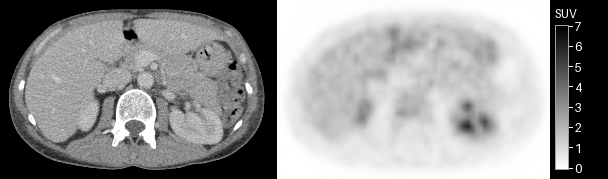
FDG PET/CT, transverse slice; CT on the left, PET in inverted gray scale on the right.
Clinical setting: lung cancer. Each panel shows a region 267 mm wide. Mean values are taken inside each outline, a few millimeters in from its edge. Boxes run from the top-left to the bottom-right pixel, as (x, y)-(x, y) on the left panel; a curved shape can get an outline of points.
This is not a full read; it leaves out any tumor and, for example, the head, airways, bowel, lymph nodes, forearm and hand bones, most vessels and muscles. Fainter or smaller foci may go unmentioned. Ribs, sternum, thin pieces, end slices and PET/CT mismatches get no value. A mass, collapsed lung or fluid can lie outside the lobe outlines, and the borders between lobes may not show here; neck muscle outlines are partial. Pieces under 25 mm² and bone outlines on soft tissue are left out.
The slice passes through the abdomen.
Structures:
Left kidney: (169, 109)-(222, 143); SUVmean 3.0
Right kidney: (80, 103)-(97, 129)
Liver: (24, 20)-(125, 142) and (134, 20)-(216, 52); SUVmean 1.8
Pancreas: outline (138, 44) (154, 47) (184, 63) (176, 72) (171, 72) (156, 54) (141, 49) (134, 55) (136, 65) (131, 66) (126, 60) (126, 52) and (198, 80)-(217, 105)
Stomach: (195, 43)-(228, 76); SUVmean 2.1
Aorta: (137, 72)-(153, 88)
Inferior vena cava: (103, 69)-(130, 89); SUVmean 1.1
Portal and splenic vein: (135, 50)-(157, 65)
Left deep back muscles: (141, 138)-(197, 166); SUVmean 0.6
Right deep back muscles: (69, 138)-(130, 165); SUVmean 0.7
Left psoas: (157, 100)-(167, 126)
Right psoas: (101, 100)-(111, 126)
Vertebra: (112, 89)-(154, 148); SUVmean 1.9
Right ribs: (19, 81)-(23, 88) and (29, 114)-(34, 122)
Left ribs: (246, 84)-(251, 91) and (234, 121)-(241, 127)
Increased uptake in or close to the left kidney lies at (183, 120)-(195, 131) and (204, 118)-(210, 126); brightest of these: peak SUV 5.8 in this picture.